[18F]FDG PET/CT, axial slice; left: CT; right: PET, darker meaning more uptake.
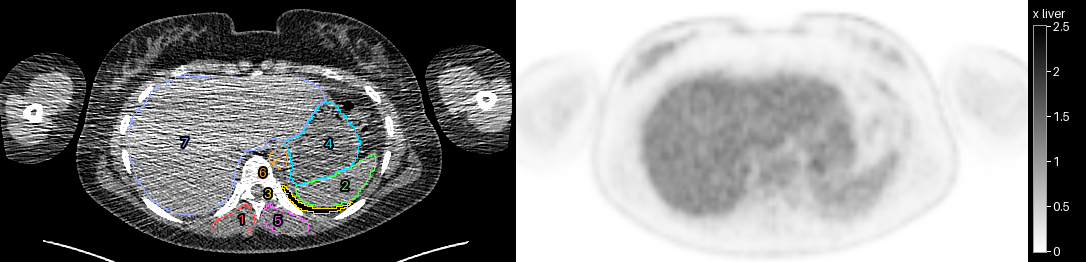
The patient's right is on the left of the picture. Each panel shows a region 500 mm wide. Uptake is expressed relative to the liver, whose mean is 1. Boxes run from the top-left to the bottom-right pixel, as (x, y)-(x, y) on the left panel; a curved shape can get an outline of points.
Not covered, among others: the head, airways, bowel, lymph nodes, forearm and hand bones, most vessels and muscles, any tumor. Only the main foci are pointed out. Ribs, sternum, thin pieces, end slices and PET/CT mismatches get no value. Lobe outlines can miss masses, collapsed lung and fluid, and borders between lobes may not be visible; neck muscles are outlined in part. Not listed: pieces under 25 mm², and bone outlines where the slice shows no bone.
Lower chest and upper abdomen.
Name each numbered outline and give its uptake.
1: right deep back muscles, mean uptake 0.3 times the liver's
2: spleen, mean uptake 0.8 times the liver's
3: left lower lobe
4: stomach, mean uptake 0.8 times the liver's
5: left deep back muscles, mean uptake 0.2 times the liver's
6: aorta, mean uptake 0.8 times the liver's
7: liver, mean uptake on this slice 1.0 times the whole liver's mean
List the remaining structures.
Left humerus: (475, 91)-(496, 109); mean uptake 0.2 times the liver's
Right humerus: (23, 103)-(42, 122); mean uptake 0.3 times the liver's
Vertebrae (parts of two levels): (241, 155)-(274, 199) and (252, 201)-(263, 217); mean uptake 0.9 times the liver's
Right ribs: (174, 66)-(183, 74) and (138, 87)-(151, 100) and (121, 115)-(128, 133) and (123, 151)-(130, 173) and (214, 183)-(242, 216) and (144, 198)-(180, 222)
Left ribs: (324, 69)-(340, 79) and (366, 86)-(379, 102) and (386, 117)-(393, 134) and (381, 152)-(390, 173) and (274, 183)-(302, 214) and (335, 200)-(364, 219)